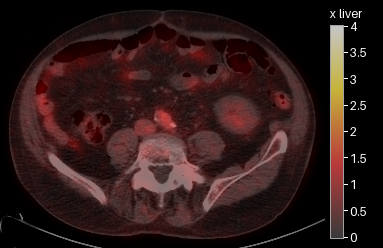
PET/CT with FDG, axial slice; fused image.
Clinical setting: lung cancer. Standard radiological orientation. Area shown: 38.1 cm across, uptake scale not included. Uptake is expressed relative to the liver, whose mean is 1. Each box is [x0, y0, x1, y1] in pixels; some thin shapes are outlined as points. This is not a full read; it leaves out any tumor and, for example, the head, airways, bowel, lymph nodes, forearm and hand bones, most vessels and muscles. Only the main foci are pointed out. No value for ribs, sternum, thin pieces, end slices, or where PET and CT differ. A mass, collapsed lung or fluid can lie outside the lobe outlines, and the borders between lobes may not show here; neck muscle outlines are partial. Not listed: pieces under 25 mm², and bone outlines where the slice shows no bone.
Lower abdomen, at the iliac crests.
The left kidney is at [214, 96, 258, 132], mean uptake 0.7 times the liver's. Aorta: [161, 114, 169, 120]. Left common iliac artery at [167, 123, 174, 128]. The inferior vena cava is at [136, 120, 153, 133]. Left deep back muscles, [167, 193, 200, 224], mean uptake 0.3 times the liver's. Right deep back muscles, [109, 185, 156, 221], mean uptake 0.3 times the liver's. Left gluteus medius outline 275,157 280,159 278,169 264,188 228,204 216,203 228,188: mean uptake 0.4 times the liver's. The right gluteus medius is at [59, 177, 89, 197]. Left psoas [192, 132, 222, 160]: mean uptake 0.4 times the liver's. Left iliacus: [245, 140, 268, 166]. Left iliopsoas: [225, 168, 238, 173]. Right psoas [108, 130, 137, 165]: mean uptake 0.5 times the liver's. Left ilium, outline 278,132 285,135 285,150 228,185 206,211 203,202 212,184 216,180 243,173 256,165, mean uptake 0.5 times the liver's. Right ilium at outline 51,154 99,188 105,202 102,203 86,188 58,170 49,159. Sacrum: [196, 176, 203, 182]. Vertebra [126, 140, 197, 206]: mean uptake 0.6 times the liver's.